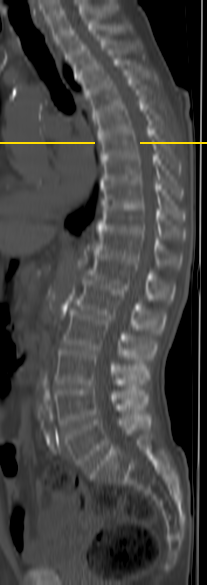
Sagittal CT along the spine; the yellow line, broken over the vertebra, marks the level of the next picture.
The line crosses the T7 vertebral body.
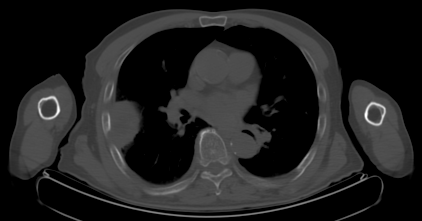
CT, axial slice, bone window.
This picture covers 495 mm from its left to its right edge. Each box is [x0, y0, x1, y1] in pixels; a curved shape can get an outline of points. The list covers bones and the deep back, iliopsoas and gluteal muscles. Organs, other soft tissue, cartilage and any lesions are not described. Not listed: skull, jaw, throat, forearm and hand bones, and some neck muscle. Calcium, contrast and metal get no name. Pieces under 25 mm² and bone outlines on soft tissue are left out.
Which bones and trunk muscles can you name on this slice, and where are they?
[{"structure": "part of T6", "location": "[216, 187, 220, 194]"}, {"structure": "T7 vertebra", "location": "[199, 130, 227, 166] and [201, 169, 231, 186]"}, {"structure": "left 4th rib", "location": "[302, 49, 316, 71]"}, {"structure": "left 5th rib", "location": "[317, 86, 325, 101]"}, {"structure": "left 6th rib", "location": "[317, 117, 325, 136]"}, {"structure": "left 7th rib", "location": "[296, 151, 314, 174]"}, {"structure": "right 4th rib", "location": "[115, 46, 132, 68]"}, {"structure": "right 5th rib", "location": "[104, 80, 112, 102]"}, {"structure": "right 6th rib", "location": "[102, 113, 109, 134]"}, {"structure": "right 7th rib", "location": "[111, 147, 125, 171]"}, {"structure": "right 8th rib", "location": "outline 189,177 192,180 191,182 182,189 169,194 152,195 144,192 141,188 142,186 150,189 168,188"}, {"structure": "sternum", "location": "[199, 16, 226, 26]"}, {"structure": "left humerus", "location": "[364, 99, 387, 125]"}, {"structure": "right humerus", "location": "[37, 95, 60, 120]"}, {"structure": "left deep back muscles", "location": "[222, 178, 251, 196]"}, {"structure": "right deep back muscles", "location": "[185, 180, 213, 197]"}]